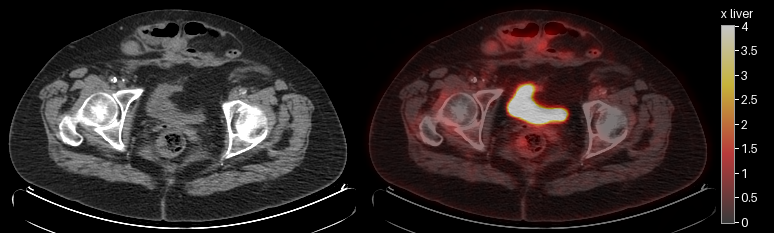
[18F]FDG PET/CT, axial slice; left: CT; right: fused PET/CT.
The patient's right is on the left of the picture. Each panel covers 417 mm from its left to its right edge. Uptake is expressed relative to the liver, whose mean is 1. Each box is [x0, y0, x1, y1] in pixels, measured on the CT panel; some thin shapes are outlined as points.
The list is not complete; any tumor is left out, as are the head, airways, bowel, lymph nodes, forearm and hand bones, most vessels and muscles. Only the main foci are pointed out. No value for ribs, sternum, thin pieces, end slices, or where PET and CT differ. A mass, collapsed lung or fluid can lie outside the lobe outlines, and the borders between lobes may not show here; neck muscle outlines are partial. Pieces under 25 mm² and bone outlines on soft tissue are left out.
The slice passes through the pelvis.
On this slice:
Bladder: [146, 84, 204, 123]; peak above the display maximum of 4 x liver
Left external iliac or femoral artery: [239, 88, 246, 94]
Right femoral artery: [109, 76, 116, 82]
Left external iliac or femoral vein: [229, 90, 238, 100]
Right external iliac or femoral vein: [117, 80, 124, 87]
Left gluteus maximus: [188, 156, 298, 195]; about 0.3 x liver
Right gluteus maximus: outline 54,144 72,153 129,167 147,176 151,185 145,187 69,170 53,158 51,148; about 0.3 x liver
Left gluteus medius: [272, 111, 307, 157]; about 0.3 x liver
Right gluteus medius: [46, 109, 58, 130]
Left gluteus minimus: outline 284,106 289,108 288,121 273,143 266,147 265,143
Left iliopsoas muscle: [245, 87, 275, 104]; about 0.3 x liver
Right iliopsoas muscle: [83, 75, 108, 89]; about 0.4 x liver
Left pelvic bone around the acetabulum: [223, 100, 265, 157]; about 0.4 x liver
Right pelvic bone around the acetabulum: outline 121,90 140,90 140,94 128,105 123,119 120,132 122,150 113,147 95,131 97,127 108,124 121,111 112,95; about 0.5 x liver
Left femur: [236, 108, 267, 138]; about 0.1 x liver
Right femur: [60, 92, 117, 145]; about 0.3 x liver